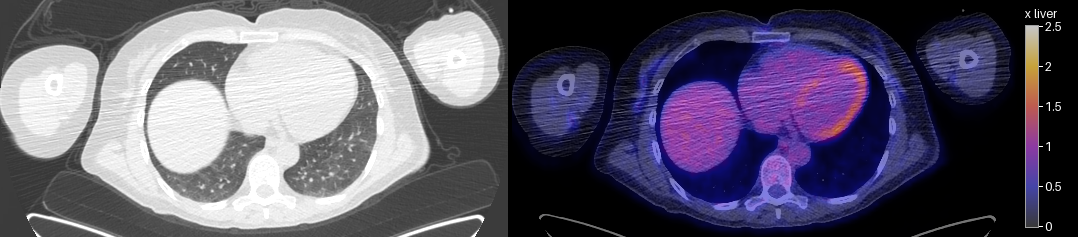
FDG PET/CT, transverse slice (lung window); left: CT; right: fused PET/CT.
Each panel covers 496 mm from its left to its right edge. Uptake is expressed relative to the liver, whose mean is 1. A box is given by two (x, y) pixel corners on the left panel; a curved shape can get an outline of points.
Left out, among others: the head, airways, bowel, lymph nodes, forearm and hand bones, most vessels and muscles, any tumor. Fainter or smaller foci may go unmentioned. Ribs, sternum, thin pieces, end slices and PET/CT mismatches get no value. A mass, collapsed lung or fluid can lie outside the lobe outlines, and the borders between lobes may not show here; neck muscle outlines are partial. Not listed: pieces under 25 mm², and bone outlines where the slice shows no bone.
Level of the lung bases and upper abdomen.
The liver is at (150, 87)-(221, 167), mean uptake on this slice 1.0 times the whole liver's mean. Left lower lobe (284, 113)-(377, 198): mean uptake 0.3 times the liver's. Right lower lobe outline (147, 104) (152, 104) (148, 118) (152, 149) (161, 162) (175, 170) (197, 168) (216, 152) (226, 129) (226, 105) (230, 127) (264, 139) (263, 147) (249, 159) (234, 195) (214, 203) (204, 203) (179, 195) (163, 180) (150, 160) (144, 137): mean uptake 0.3 times the liver's. The right middle lobe is at (146, 41)-(244, 106), mean uptake 0.2 times the liver's. Left upper lobe at (344, 56)-(378, 118). Myocardium, outline (324, 57) (337, 57) (350, 65) (354, 76) (353, 99) (333, 128) (314, 138) (298, 138) (281, 116) (278, 99) (283, 89) (304, 68), mean uptake 1.1 times the liver's. Right atrium (228, 72)-(276, 127): mean uptake 0.8 times the liver's. Left ventricle, (286, 63)-(347, 130), mean uptake 0.9 times the liver's. Right ventricle, (249, 45)-(325, 101), mean uptake 0.8 times the liver's. Aorta, (276, 144)-(300, 167), mean uptake 0.8 times the liver's. Inferior vena cava: (242, 124)-(264, 132). Left deep back muscles (271, 205)-(314, 219): mean uptake 0.3 times the liver's. The right deep back muscles are at (223, 205)-(262, 221), mean uptake 0.3 times the liver's. Left humerus (447, 50)-(466, 68): mean uptake 0.3 times the liver's. The right humerus is at (45, 74)-(62, 95), mean uptake 0.3 times the liver's. Sternum: (241, 32)-(277, 42). Vertebrae (parts of two levels), (234, 156)-(294, 210) and (264, 209)-(268, 218), mean uptake 0.8 times the liver's. Right ribs: (163, 48)-(173, 59) and (141, 79)-(151, 93) and (137, 109)-(143, 124) and (140, 142)-(148, 162) and (158, 179)-(174, 198) and (203, 202)-(226, 208). Left ribs: (363, 66)-(374, 78) and (377, 92)-(382, 105) and (377, 119)-(382, 133) and (363, 151)-(376, 178) and (318, 194)-(344, 202).